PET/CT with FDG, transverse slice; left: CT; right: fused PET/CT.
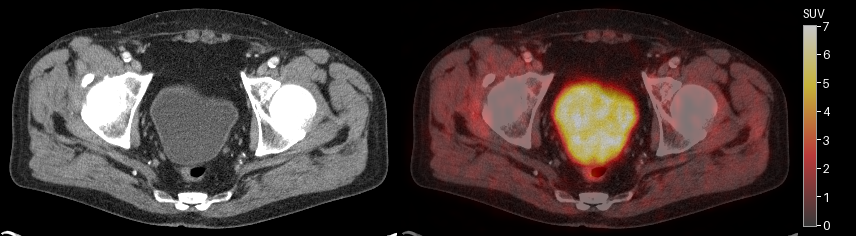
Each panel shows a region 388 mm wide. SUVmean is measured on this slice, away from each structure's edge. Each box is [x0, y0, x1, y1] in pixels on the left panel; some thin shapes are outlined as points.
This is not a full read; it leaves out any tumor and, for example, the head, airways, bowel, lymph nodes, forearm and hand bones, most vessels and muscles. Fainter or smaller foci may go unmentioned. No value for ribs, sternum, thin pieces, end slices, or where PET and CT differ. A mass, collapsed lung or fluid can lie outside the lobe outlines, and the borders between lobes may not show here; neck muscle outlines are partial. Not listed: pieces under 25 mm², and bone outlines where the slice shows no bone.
Pelvis.
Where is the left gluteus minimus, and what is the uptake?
Outline 333,88 337,88 340,94 337,121 323,141 308,145 310,137 318,132 330,113; SUVmean 1.0.
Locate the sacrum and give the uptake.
At [154, 191, 230, 210]; SUVmean 0.4.
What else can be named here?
Left gluteus maximus: [225, 149, 364, 212]; SUVmean 0.8
Left external iliac or femoral artery: [268, 56, 278, 67]
Right femur: [83, 79, 120, 115]
Right ilium and acetabulum: [84, 73, 152, 147]; SUVmean 0.7
Left gluteus medius: [325, 136, 350, 155]
Left hip bone around the acetabulum: [241, 73, 304, 155]; SUVmean 0.8
Right gluteus medius: [30, 77, 63, 142]; SUVmean 1.1
Urinary bladder: [151, 84, 237, 162]; peak above SUV 7, the top of the scale
Right gluteus maximus: [33, 142, 153, 209]; SUVmean 0.9
Right external iliac or femoral artery: [122, 53, 130, 61]
Left iliopsoas: [278, 57, 315, 81]; SUVmean 1.0
Right iliopsoas: [79, 43, 123, 73]; SUVmean 1.1
Right external iliac or femoral vein: [131, 59, 141, 70]
Left femur: [268, 83, 317, 131]; SUVmean 0.6
Left external iliac or femoral vein: [258, 63, 267, 75]
Right gluteus minimus: outline 61,89 67,104 92,131 93,136 77,135 59,115 56,106; SUVmean 1.7